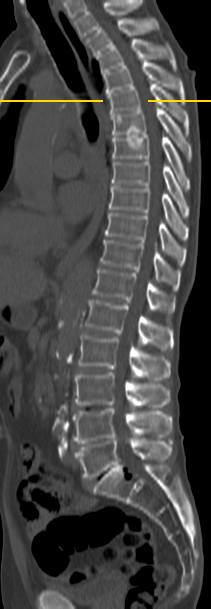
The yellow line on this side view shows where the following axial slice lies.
The line runs through the body of T5.
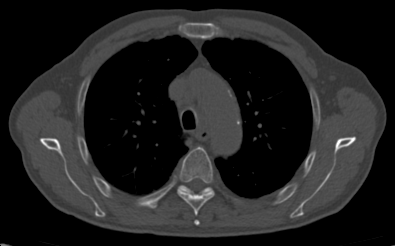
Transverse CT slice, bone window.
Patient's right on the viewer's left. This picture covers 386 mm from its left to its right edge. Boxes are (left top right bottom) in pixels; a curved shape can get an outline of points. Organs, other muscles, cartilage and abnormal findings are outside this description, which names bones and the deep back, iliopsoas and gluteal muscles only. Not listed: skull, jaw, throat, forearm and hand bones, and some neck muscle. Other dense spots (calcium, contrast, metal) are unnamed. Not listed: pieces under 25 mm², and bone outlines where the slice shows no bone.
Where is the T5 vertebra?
At (180 146 213 182) and (177 189 214 214).
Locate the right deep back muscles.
At (160 200 191 220).
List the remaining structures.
Left 4th rib: (303 152 314 177)
Right 5th rib: (93 177 111 197)
Left scapula: outline 343,137 355,139 351,144 337,151 334,166 326,181 304,203 303,213 292,217 291,213 315,191 327,175 333,164 335,143
Right 6th rib: outline 175,175 176,182 156,202 155,206 150,207 137,203 138,200 168,186
Left 5th rib: (274 184 296 205)
Left 3rd rib: (311 89 319 128)
Right scapula: outline 41,138 55,138 58,140 69,175 81,190 96,202 104,215 98,216 95,214 95,206 92,200 83,194 67,176 64,161 60,154 44,146 40,141
Right 4th rib: (78 136 88 163)
Sternum: (181 23 219 38)
Right 3rd rib: (78 78 88 114)
Part of T6: (178 186 189 191)
Left deep back muscles: (201 201 234 222)